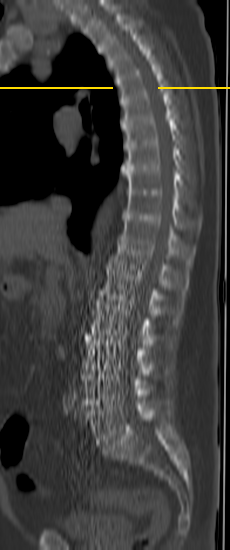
The yellow line on this side view shows where the following axial slice lies.
The line runs through the body of T5.
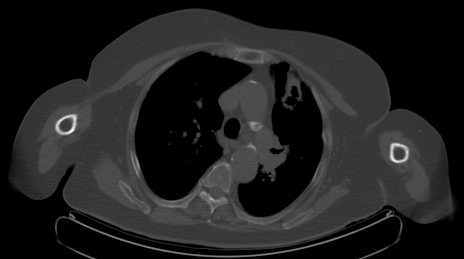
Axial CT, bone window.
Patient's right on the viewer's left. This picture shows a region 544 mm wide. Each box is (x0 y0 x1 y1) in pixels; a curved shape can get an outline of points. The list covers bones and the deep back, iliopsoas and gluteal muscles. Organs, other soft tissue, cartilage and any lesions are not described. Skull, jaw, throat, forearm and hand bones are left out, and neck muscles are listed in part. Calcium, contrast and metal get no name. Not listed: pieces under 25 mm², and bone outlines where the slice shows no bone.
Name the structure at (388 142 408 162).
Left humerus.
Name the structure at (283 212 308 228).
Left scapula.
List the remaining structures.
Right humerus: (55 113 78 134)
Right deep back muscles: (187 201 208 218)
Left 5th rib: (312 164 323 185)
Sternum: (234 48 265 64)
Left 3rd rib: (313 91 324 114)
Right 6th rib: (160 188 199 207)
Right scapula: outline 121,180 129,186 133,195 138,200 148,205 148,211 145,211 124,193 119,186 119,181
Left deep back muscles: (215 206 236 223)
T5 vertebra: (203 163 231 192) and (200 192 227 211)
Right 3rd rib: (148 61 172 85)
Left 4th rib: (323 132 330 145)
Left 6th rib: (248 216 261 222)
Right 5th rib: (131 153 140 177)